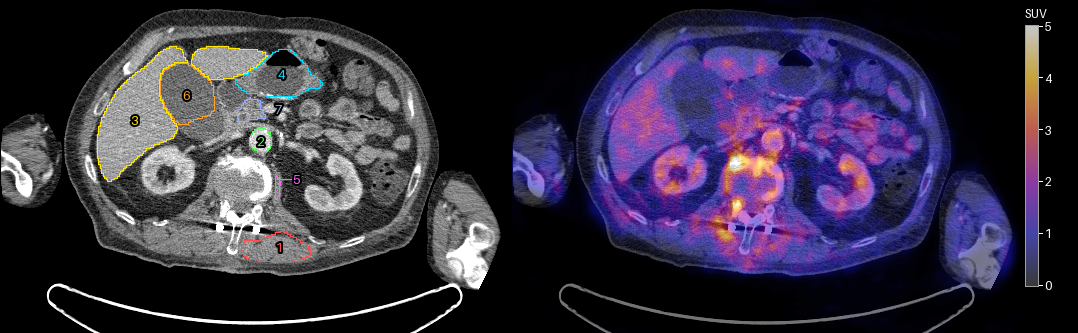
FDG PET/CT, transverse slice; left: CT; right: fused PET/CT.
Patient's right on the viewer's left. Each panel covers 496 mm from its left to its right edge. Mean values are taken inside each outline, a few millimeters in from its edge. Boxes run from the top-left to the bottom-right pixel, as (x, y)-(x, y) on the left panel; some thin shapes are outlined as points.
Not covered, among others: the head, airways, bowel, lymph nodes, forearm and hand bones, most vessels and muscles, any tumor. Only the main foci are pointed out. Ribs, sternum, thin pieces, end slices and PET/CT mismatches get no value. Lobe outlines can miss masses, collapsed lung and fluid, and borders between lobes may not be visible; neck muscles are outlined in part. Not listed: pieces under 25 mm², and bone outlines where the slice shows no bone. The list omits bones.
Abdominal level.
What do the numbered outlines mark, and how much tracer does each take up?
1: left deep back muscles, SUVmean 1.4
2: aorta, SUVmean 2.5
3: liver, SUVmean 1.6
4: stomach, SUVmean 0.8
5: left psoas
6: gallbladder, SUVmean 0.8
7: pancreas, SUVmean 1.6
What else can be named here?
Left kidney: (304, 154)-(362, 210); SUVmean 2.3
Right kidney: (141, 146)-(194, 195); SUVmean 2.4
Inferior vena cava: (218, 122)-(243, 138)
Right deep back muscles: (146, 225)-(225, 256); SUVmean 1.3
Right psoas: (204, 177)-(211, 195)
A focus of increased uptake lies at the edge of the spine, at (216, 155)-(235, 171); peak above SUV 5, the top of the scale. Focal uptake in the spine, at (221, 201)-(228, 207): peak SUV 4.8 in this picture. There is a focus of increased uptake in the spine (peak SUV 4.4 in this picture), at (246, 160)-(250, 167). At the edge of a vertebra, degenerative change or muscle can take up FDG; infection, inflammation or a tumor can look the same.